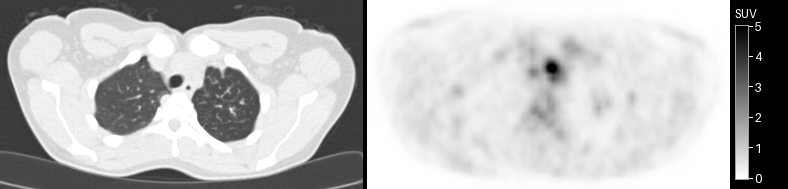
PET/CT with FDG, transverse slice (lung window); left: CT; right: PET, darker meaning more uptake.
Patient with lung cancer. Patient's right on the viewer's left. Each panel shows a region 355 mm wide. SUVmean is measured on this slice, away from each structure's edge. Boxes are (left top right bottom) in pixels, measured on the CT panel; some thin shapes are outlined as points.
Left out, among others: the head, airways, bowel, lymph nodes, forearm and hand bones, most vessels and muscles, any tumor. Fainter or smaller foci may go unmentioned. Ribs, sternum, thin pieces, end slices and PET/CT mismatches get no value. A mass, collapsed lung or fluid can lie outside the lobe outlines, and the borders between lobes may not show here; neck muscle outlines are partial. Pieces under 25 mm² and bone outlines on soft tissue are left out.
The slice passes through the chest.
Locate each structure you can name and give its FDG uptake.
On this slice:
Left upper lobe: (192 67 259 141); SUVmean 0.4
Right upper lobe: (95 56 169 134); SUVmean 0.4
Left deep back muscles: (178 138 205 159); SUVmean 0.7
Right deep back muscles: (137 135 169 154); SUVmean 0.6
Left clavicle: (191 35 219 55); SUVmean 1.5
Right clavicle: (148 34 173 56); SUVmean 1.2
Left scapula: outline 313,91 316,92 314,100 302,108 296,126 279,146 275,161 258,168 258,161 268,156 294,125 300,98
Right scapula: outline 43,80 58,86 59,111 68,129 79,143 95,153 95,159 85,153 72,152 68,148 71,144 70,136 58,114 56,98 43,87
Vertebrae (parts of two levels): (170 94 190 110) and outline 167,105 173,111 186,115 187,125 200,135 203,144 198,144 187,134 168,137 157,131 145,133 162,121 and (171 143 177 154)
Right ribs: (119 51 139 68) and (89 81 97 97) and (154 109 161 120) and (87 115 97 129) and (104 135 122 145)
Left ribs: (224 55 246 75) and (260 95 268 112) and outline 193,113 201,128 212,138 228,147 228,151 215,148 205,141 190,123 and (247 132 260 143)
There is a focus of increased uptake in the chest, near the midline (peak above SUV 5, the top of the scale), at (177 59 194 81).